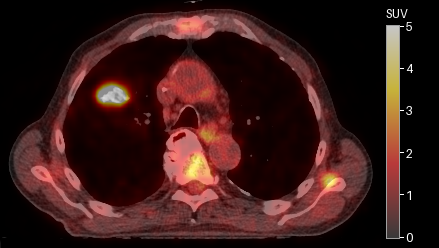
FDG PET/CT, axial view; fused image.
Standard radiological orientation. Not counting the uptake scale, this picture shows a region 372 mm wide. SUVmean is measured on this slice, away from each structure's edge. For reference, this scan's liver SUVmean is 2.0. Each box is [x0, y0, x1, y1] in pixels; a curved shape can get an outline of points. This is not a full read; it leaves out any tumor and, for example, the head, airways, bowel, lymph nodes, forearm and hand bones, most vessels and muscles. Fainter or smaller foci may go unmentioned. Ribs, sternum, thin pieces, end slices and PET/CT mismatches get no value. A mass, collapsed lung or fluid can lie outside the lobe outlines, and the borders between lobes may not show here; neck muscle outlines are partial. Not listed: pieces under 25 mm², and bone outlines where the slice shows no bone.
The slice passes through the chest.
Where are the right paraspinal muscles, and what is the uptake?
At [153, 203, 189, 222]; mean SUV 0.7.
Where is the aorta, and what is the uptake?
At [173, 61, 216, 102] and [210, 134, 239, 170]; mean SUV 1.4, below the liver.
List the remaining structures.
Vertebra: [168, 131, 212, 183] and [173, 191, 216, 210]; mean SUV 2.5
Right scapula: outline 36,166 44,167 66,197 74,203 82,204 92,215 89,216 79,207 68,203 49,181 38,178 32,172
Left scapula: outline 338,177 344,181 342,189 325,192 308,210 288,218 281,224 278,223 285,214 300,212 311,205 328,183
Left ribs: [251, 35, 261, 43] and [308, 86, 319, 119] and [316, 141, 324, 165] and [297, 180, 312, 197] and [263, 201, 289, 214]
Upper lobe of the right lung: [63, 37, 184, 146]; mean SUV 0.4, well below the liver
Lower lobe of the right lung: [65, 138, 164, 205]; mean SUV 0.3, well below the liver
Sternum: [168, 16, 212, 38]
Left paraspinal muscles: [199, 203, 236, 222]; mean SUV 0.8
Lower lobe of the left lung: [228, 143, 316, 199]; mean SUV 0.3, well below the liver
Upper lobe of the left lung: [194, 32, 318, 146]; mean SUV 0.3, well below the liver
Right ribs: [130, 32, 136, 39] and [68, 71, 84, 103] and [56, 131, 64, 153] and [65, 169, 79, 190] and [91, 201, 119, 216]
Focal uptake in the right lung field, in or next to the upper lobe of the right lung, at [96, 83, 128, 105]: peak above the display maximum of SUV 5. A focus of increased uptake lies in the chest, left of the midline, next to the left scapula, at [323, 175, 335, 186]; SUV up to 4.1 here. A focus of increased uptake lies in the chest, near the midline, next to the aorta, at [202, 132, 210, 139]; SUV up to 3.1 here.